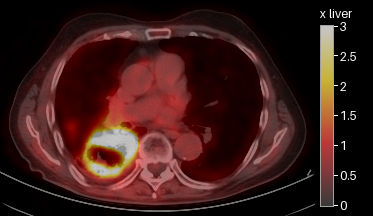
18F-FDG PET/CT, axial slice; fused image.
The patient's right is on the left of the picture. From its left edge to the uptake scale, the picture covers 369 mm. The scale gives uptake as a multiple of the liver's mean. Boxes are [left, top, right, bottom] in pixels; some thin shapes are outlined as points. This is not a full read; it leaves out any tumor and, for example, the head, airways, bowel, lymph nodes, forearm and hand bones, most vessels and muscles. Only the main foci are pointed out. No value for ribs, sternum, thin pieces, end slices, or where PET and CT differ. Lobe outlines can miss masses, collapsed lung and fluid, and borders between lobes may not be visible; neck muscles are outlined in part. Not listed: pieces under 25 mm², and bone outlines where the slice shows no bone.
Thoracic level.
Structures:
Left lower lobe: [182, 129, 253, 181]; mean uptake 0.3 times the liver's
Right lower lobe: outline 97,122 87,134 78,155 83,168 97,178 98,181 95,181 74,163 65,145 63,132 70,132 81,124 and [136, 128, 145, 132]
Right middle lobe: [71, 78, 117, 123]
Left upper lobe: [160, 37, 262, 139]; mean uptake 0.2 times the liver's
Right upper lobe: outline 113,40 127,40 136,44 118,65 116,80 100,81 83,77 77,82 70,104 80,124 70,131 62,131 56,113 56,91 65,65 83,46; mean uptake 0.3 times the liver's
Left atrium: [158, 108, 169, 118]
Aorta: [123, 65, 151, 92] and [174, 133, 201, 160]; mean uptake 0.7 times the liver's
Pulmonary artery: [111, 97, 155, 122] and [153, 57, 181, 90]; mean uptake 0.8 times the liver's
Left deep back muscles: [160, 182, 189, 195]; mean uptake 0.6 times the liver's
Right deep back muscles: [124, 182, 149, 196]; mean uptake 0.7 times the liver's
Left scapula: [254, 128, 286, 163]
Right scapula: outline 27,116 30,118 32,126 38,133 40,145 51,157 58,161 58,164 49,159 40,147 37,139 31,134 26,122
Sternum: [145, 28, 170, 39]
Vertebrae (parts of two levels): [140, 133, 169, 153] and [145, 153, 171, 162] and [141, 163, 151, 176] and [161, 168, 172, 176] and [141, 175, 172, 189]
Right ribs: [52, 60, 63, 89] and [46, 106, 53, 126] and [54, 132, 62, 153] and outline 136,164 140,167 140,170 128,184 117,189 108,188 129,175 and [69, 165, 88, 186]
Left ribs: [238, 45, 256, 62] and [260, 79, 268, 98] and [260, 110, 267, 129] and [239, 141, 257, 171] and outline 174,162 188,178 216,186 197,188 183,183 172,170
An area of increased uptake lies in the chest, right of the midline, next to the right lower lobe, covering [81, 116, 139, 178]; peak above 3 times the liver's mean, the top of the scale.